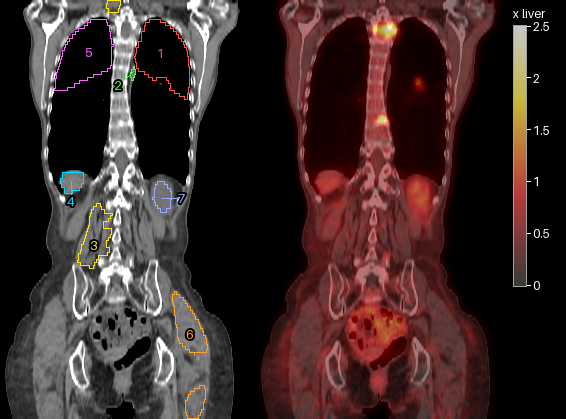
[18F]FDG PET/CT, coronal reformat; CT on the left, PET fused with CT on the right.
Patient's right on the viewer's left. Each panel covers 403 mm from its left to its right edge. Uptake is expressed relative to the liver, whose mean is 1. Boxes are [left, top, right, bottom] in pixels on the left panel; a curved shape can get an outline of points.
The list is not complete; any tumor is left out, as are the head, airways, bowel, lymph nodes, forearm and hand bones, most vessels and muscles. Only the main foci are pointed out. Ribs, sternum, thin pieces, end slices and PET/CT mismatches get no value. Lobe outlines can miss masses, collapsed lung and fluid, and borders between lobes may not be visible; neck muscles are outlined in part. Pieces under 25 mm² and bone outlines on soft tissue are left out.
The plane lies in the back part of the trunk.
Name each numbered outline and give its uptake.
1: left upper lobe, mean uptake 0.1 times the liver's
2: aorta
3: right deep back muscles, mean uptake 0.4 times the liver's
4: liver
5: right upper lobe, mean uptake 0.1 times the liver's
6: left gluteus maximus, mean uptake 0.3 times the liver's
7: left kidney
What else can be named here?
Left lower lobe: [131, 69, 189, 183]; mean uptake 0.2 times the liver's
Right lower lobe: [48, 69, 110, 180]; mean uptake 0.2 times the liver's
Left deep back muscles: [122, 197, 152, 262] and [132, 0, 144, 12]; mean uptake 0.4 times the liver's
Right gluteus maximus: [33, 297, 65, 418]; mean uptake 0.3 times the liver's
Left gluteus medius: [157, 269, 171, 305]; mean uptake 0.3 times the liver's
Right gluteus medius: [62, 272, 73, 305]; mean uptake 0.3 times the liver's
Left ilium: [144, 260, 161, 315]; mean uptake 0.4 times the liver's
Left ischium: [155, 338, 173, 387]; mean uptake 0.2 times the liver's
Right ilium: [73, 266, 87, 318]; mean uptake 0.4 times the liver's
Right hip bone: [70, 341, 88, 390]; mean uptake 0.3 times the liver's
Sacrum: [86, 275, 125, 312] and [123, 275, 146, 312]; mean uptake 0.4 times the liver's
Left clavicle: [188, 0, 210, 8]
Right clavicle: [51, 0, 66, 5]
Left humerus: [218, 9, 226, 18]
Left scapula: outline 192,9 199,9 199,12 203,13 204,16 208,16 211,22 209,28 209,37 206,44 204,68 200,84 200,102 198,108 195,108 195,106 198,105 199,84 204,65 204,41 202,40 198,28 191,21 and [211, 3, 228, 12]; mean uptake 0.3 times the liver's
Right scapula: outline 60,6 62,6 62,8 63,9 63,18 62,19 62,21 60,21 59,22 59,24 57,25 57,27 55,28 55,30 53,31 53,33 51,33 50,34 50,37 48,38 48,40 47,41 46,52 44,56 44,83 43,84 43,99 44,100 45,105 44,106 44,108 42,108 42,106 41,105 41,97 42,96 42,84 44,80 44,53 45,52 45,44 46,43 46,38 45,37 45,31 44,30 44,28 42,27 42,25 43,24 43,22 49,22 49,24 50,25 51,24 51,22 55,22 56,21 56,19 58,18 58,16 59,15 59,9 60,8 and [28, 0, 41, 18]; mean uptake 0.3 times the liver's
Vertebrae (parts of 18 levels): [123, 0, 128, 2] and [120, 6, 132, 18] and [108, 13, 124, 24] and [128, 16, 143, 24] and [116, 25, 135, 43] and [114, 41, 132, 55] and [113, 53, 129, 68] and [111, 69, 127, 80] and [111, 81, 126, 96] and [110, 97, 128, 112] and [109, 109, 132, 127] and [109, 128, 135, 143] and [108, 144, 135, 158] and [106, 163, 118, 187] and [122, 163, 135, 190] and [104, 181, 110, 193] and [128, 181, 143, 193] and [109, 188, 126, 205] and [105, 200, 108, 208] and [127, 203, 131, 208] and [114, 209, 120, 224] and [112, 228, 120, 243] and [109, 247, 120, 259] and [98, 260, 100, 265] and [130, 260, 132, 265] and [101, 263, 129, 277]; mean uptake 0.6 times the liver's outside the focus
Right ribs: outline 96,13 106,13 106,15 97,15 96,18 89,18 88,21 85,21 84,24 80,25 80,27 76,27 78,22 81,22 82,19 86,18 86,16 95,16 and [61, 38, 66, 46] and [55, 56, 59, 65] and [51, 72, 54, 80] and [49, 88, 52, 96] and [48, 103, 50, 115] and [47, 125, 50, 137] and [44, 147, 47, 158] and [105, 147, 107, 155] and [95, 166, 106, 180] and [49, 172, 52, 180] and [60, 194, 63, 202]
Left ribs: [144, 16, 151, 21] and [168, 22, 181, 33] and [137, 25, 140, 30] and [185, 41, 189, 49] and [190, 59, 194, 71] and [190, 75, 195, 87] and [189, 94, 192, 102] and [190, 109, 193, 121] and [189, 128, 192, 140] and [188, 150, 192, 158] and [136, 169, 142, 177] and [186, 175, 189, 183] and [177, 197, 181, 202]
Focal uptake in the spine, at [123, 116, 128, 121]: peak above 2.5 times the liver's mean, the top of the scale. A focus of increased uptake lies in the chest, near the midline, next to the spine and the left upper lobe, at [121, 25, 140, 37]; peak uptake 2.4 times the liver's mean. At the edge of a vertebra, degenerative change or muscle can take up FDG; infection, inflammation or a tumor can look the same.